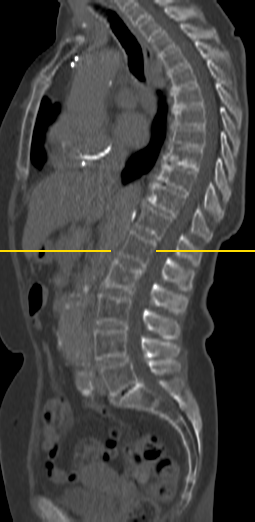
Sagittal CT along the spine; the yellow line, broken over the vertebra, marks the level of the next picture.
The line runs through the body of L1.
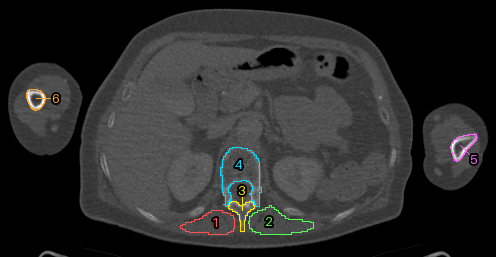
CT, axial slice, bone window.
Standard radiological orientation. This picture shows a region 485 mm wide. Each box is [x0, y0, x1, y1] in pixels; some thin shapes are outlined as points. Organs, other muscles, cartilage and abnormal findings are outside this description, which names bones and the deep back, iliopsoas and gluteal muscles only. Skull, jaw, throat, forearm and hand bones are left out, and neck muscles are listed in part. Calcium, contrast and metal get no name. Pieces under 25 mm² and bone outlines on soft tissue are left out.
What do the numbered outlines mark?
1: right deep back muscles
2: left deep back muscles
3: T12 vertebra
4: L1 vertebra
5: left humerus
6: right humerus
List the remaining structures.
Left 9th rib: [380, 108, 388, 121]
Left 10th rib: [391, 148, 395, 163]
Left 11th rib: [334, 209, 353, 220]
Left 12th rib: [285, 209, 302, 214]
Right 8th rib: [123, 84, 131, 98]
Right 9th rib: [109, 113, 114, 126]
Right 10th rib: [100, 153, 108, 175]
Right 11th rib: [137, 207, 157, 221]
Right 12th rib: [189, 207, 202, 215]